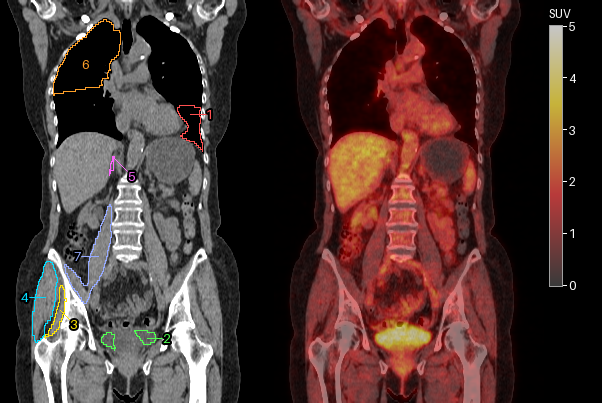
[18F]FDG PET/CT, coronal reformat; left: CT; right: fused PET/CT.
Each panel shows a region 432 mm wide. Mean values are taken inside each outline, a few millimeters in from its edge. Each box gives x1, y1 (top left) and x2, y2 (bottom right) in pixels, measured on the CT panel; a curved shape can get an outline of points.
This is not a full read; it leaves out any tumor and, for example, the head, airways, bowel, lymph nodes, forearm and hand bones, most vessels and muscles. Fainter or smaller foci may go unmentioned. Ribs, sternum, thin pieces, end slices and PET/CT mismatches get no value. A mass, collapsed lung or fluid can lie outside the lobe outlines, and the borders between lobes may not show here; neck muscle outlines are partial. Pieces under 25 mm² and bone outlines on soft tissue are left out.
The plane lies in the middle of the trunk.
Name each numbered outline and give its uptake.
1: left lower lobe, SUVmean about 0.5
2: urinary bladder, peak SUV 4.7 in this picture
3: right gluteus minimus, SUVmean about 1.1
4: right gluteus medius, SUVmean about 1.0
5: right adrenal gland
6: right upper lobe, SUVmean about 0.4
7: right iliopsoas, SUVmean about 1.1
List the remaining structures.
Left adrenal gland: x1=144 y1=165 x2=150 y2=179
Left kidney: x1=161 y1=206 x2=165 y2=209
Right kidney: x1=77 y1=202 x2=89 y2=224
Liver: x1=54 y1=133 x2=114 y2=213; SUVmean about 2.8
Right lower lobe: x1=53 y1=92 x2=121 y2=145; SUVmean about 0.4
Right middle lobe: x1=72 y1=86 x2=111 y2=102
Left upper lobe: x1=137 y1=17 x2=201 y2=106; SUVmean about 0.4
Pancreas: x1=162 y1=187 x2=172 y2=194
Spleen: x1=188 y1=161 x2=201 y2=194; SUVmean about 2.2
Stomach: x1=147 y1=139 x2=194 y2=183; SUVmean about 0.6
Myocardium: outline 159,103 172,105 181,120 180,128 169,136 156,136 155,134 150,134 145,128 146,124 156,131 167,131 175,125 172,114 166,108 161,108; SUVmean about 1.5
Left atrium: x1=118 y1=90 x2=155 y2=123; SUVmean about 1.8
Right atrium: x1=116 y1=112 x2=127 y2=123; SUVmean about 1.8
Left ventricle: x1=147 y1=107 x2=174 y2=130; SUVmean about 2.1
Aorta: x1=126 y1=133 x2=143 y2=166 and x1=128 y1=43 x2=150 y2=63; SUVmean about 2.0
Left iliac artery: outline 139,261 146,262 155,279 155,282 158,285 158,291 155,291 154,285 149,278 147,270 140,265
Right iliac artery: x1=102 y1=266 x2=113 y2=284 and x1=93 y1=283 x2=97 y2=290
Left iliac vein: x1=125 y1=261 x2=139 y2=269 and x1=156 y1=292 x2=163 y2=308; SUVmean about 1.8
Right iliac vein: x1=90 y1=291 x2=97 y2=308 and x1=108 y1=255 x2=115 y2=267
Inferior vena cava: x1=115 y1=120 x2=129 y2=132 and x1=114 y1=144 x2=115 y2=149
Pulmonary artery: x1=116 y1=64 x2=148 y2=85; SUVmean about 1.8
Left gluteus medius: x1=195 y1=261 x2=219 y2=336; SUVmean about 1.0
Left gluteus minimus: x1=187 y1=287 x2=207 y2=338; SUVmean about 1.0
Left iliopsoas: outline 145,204 148,206 151,226 163,251 167,282 170,283 173,280 173,276 183,264 188,264 188,269 171,299 164,297 161,285 147,263 147,253 144,246 144,232 147,226 144,220; SUVmean about 1.1
Left psoas: x1=142 y1=195 x2=146 y2=200
Left ilium and acetabulum: outline 200,247 204,249 205,258 198,262 186,281 188,312 190,313 190,320 193,321 193,327 191,329 179,329 172,335 170,333 166,337 166,348 161,350 171,300 181,286 192,259; SUVmean about 1.1
Left inferior pubic (ischiopubic) ramus: x1=142 y1=360 x2=150 y2=374
Right ilium and acetabulum: outline 49,247 56,251 71,288 76,292 85,307 94,350 89,348 88,339 83,333 81,335 75,329 60,327 65,314 65,302 67,301 65,297 65,281 58,266 48,258; SUVmean about 1.0
Right inferior pubic (ischiopubic) ramus: x1=105 y1=360 x2=113 y2=372
Left clavicle: x1=166 y1=13 x2=172 y2=20
Right clavicle: x1=82 y1=15 x2=88 y2=23
Left femur: x1=170 y1=326 x2=212 y2=402; SUVmean about 0.7
Right femur: x1=34 y1=326 x2=84 y2=402; SUVmean about 0.7
Left humerus: x1=197 y1=0 x2=223 y2=20; SUVmean about 0.6
Right humerus: x1=31 y1=0 x2=55 y2=18; SUVmean about 0.8
Vertebrae (parts of five levels): x1=120 y1=172 x2=137 y2=181 and x1=114 y1=186 x2=141 y2=203 and x1=112 y1=208 x2=143 y2=226 and x1=112 y1=231 x2=141 y2=248 and x1=117 y1=255 x2=135 y2=261; SUVmean about 2.0
Right ribs: x1=87 y1=24 x2=92 y2=31 and x1=76 y1=34 x2=85 y2=40 and x1=63 y1=51 x2=66 y2=57 and x1=54 y1=66 x2=57 y2=70 and x1=51 y1=75 x2=54 y2=81 and x1=48 y1=88 x2=52 y2=93 and x1=51 y1=101 x2=54 y2=108 and x1=54 y1=116 x2=56 y2=125 and x1=54 y1=135 x2=57 y2=143 and x1=51 y1=157 x2=53 y2=166 and x1=53 y1=180 x2=54 y2=188 and x1=57 y1=204 x2=59 y2=211
Left ribs: x1=170 y1=26 x2=178 y2=33 and x1=187 y1=39 x2=193 y2=48 and x1=196 y1=54 x2=201 y2=63 and x1=200 y1=66 x2=204 y2=72 and x1=202 y1=79 x2=205 y2=87 and x1=202 y1=94 x2=205 y2=102 and x1=201 y1=109 x2=204 y2=117 and x1=200 y1=127 x2=204 y2=138 and x1=203 y1=154 x2=207 y2=162 and x1=203 y1=178 x2=205 y2=186
Increased uptake in or close to the urinary bladder lies at x1=104 y1=326 x2=152 y2=342; peak SUV 4.7 in this picture.